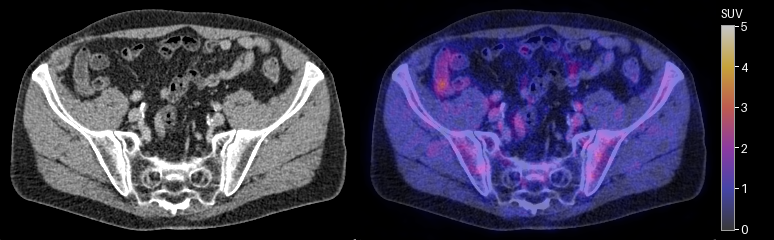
[18F]FDG PET/CT, transverse slice; CT on the left, PET fused with CT on the right.
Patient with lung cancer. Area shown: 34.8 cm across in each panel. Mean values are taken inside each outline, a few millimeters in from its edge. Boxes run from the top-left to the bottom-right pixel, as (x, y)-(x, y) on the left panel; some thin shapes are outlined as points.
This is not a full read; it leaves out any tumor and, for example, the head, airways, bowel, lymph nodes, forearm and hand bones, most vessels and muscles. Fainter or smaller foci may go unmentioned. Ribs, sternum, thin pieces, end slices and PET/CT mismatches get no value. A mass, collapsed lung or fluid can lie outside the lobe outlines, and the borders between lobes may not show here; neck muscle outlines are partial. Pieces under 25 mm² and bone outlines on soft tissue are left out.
Pelvis.
On this slice:
- Left iliac artery: (214, 102)-(221, 109)
- Right iliac artery: (131, 90)-(141, 101)
- Left iliac vein: (213, 113)-(224, 125)
- Right iliac vein: (128, 109)-(139, 120)
- Left paraspinal muscles: (190, 206)-(202, 214)
- Right paraspinal muscles: (142, 204)-(165, 214)
- Left gluteus maximus: outline (311, 153) (318, 155) (318, 166) (306, 182) (259, 195) (241, 205) (226, 206) (256, 179) (284, 169); mean SUV 0.7
- Right gluteus maximus: outline (39, 158) (115, 190) (135, 209) (126, 211) (51, 185) (37, 171); mean SUV 0.7
- Left gluteus medius: outline (320, 90) (327, 98) (327, 117) (321, 137) (264, 171) (251, 172) (260, 150) (298, 118); mean SUV 0.9
- Right gluteus medius: (23, 98)-(98, 172); mean SUV 1.1
- Right gluteus minimus: outline (36, 87) (41, 90) (47, 105) (75, 132) (66, 131) (40, 109) (34, 91)
- Left iliopsoas muscle: (223, 72)-(301, 128); mean SUV 0.9
- Right iliopsoas muscle: (56, 84)-(125, 128); mean SUV 1.1
- Left iliac bone: outline (307, 61) (318, 67) (322, 78) (312, 87) (304, 103) (264, 136) (238, 188) (226, 195) (223, 170) (226, 149) (234, 140) (233, 133) (242, 129) (262, 129) (284, 113) (299, 94); mean SUV 1.6
- Right iliac bone: outline (42, 64) (47, 64) (62, 105) (77, 121) (93, 130) (116, 132) (127, 169) (127, 191) (120, 192) (113, 185) (88, 139) (49, 105) (45, 92) (33, 78) (34, 70); mean SUV 1.4
- Sacrum: (117, 132)-(233, 212); mean SUV 1.0